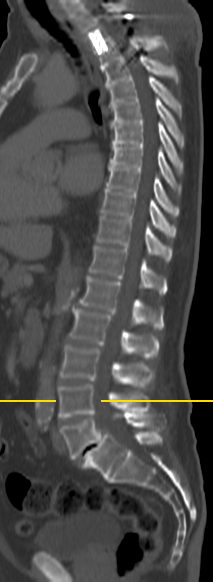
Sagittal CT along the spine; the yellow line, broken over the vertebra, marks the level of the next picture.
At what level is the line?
The line crosses the L4 vertebral body.
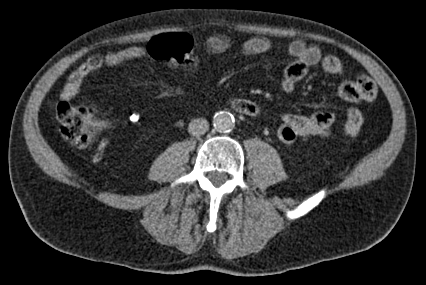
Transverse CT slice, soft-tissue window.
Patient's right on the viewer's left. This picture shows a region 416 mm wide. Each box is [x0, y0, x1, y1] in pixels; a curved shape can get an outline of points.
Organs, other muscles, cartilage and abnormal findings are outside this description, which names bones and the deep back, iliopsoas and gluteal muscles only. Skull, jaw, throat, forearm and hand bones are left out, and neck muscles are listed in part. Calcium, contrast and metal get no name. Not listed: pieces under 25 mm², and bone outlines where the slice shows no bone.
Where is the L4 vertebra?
Outline 214,137 228,137 241,146 244,187 235,184 230,192 222,194 214,217 214,230 208,230 211,194 197,179 177,180 194,170 198,151 206,140.
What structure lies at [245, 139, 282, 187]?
Left psoas.
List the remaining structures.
Right psoas: [151, 140, 193, 181]
Right deep back muscles: [143, 191, 207, 250]
Left deep back muscles: [218, 197, 281, 256]
Left ilium: outline 322,189 325,193 318,204 296,218 289,219 286,216 288,211 301,205